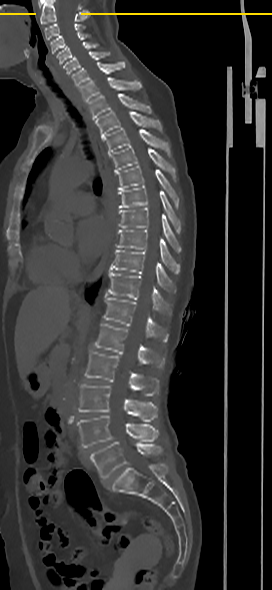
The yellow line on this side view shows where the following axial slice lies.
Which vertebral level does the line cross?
The line crosses the C2 vertebral body.
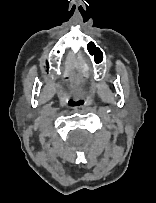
Axial CT, soft-tissue window.
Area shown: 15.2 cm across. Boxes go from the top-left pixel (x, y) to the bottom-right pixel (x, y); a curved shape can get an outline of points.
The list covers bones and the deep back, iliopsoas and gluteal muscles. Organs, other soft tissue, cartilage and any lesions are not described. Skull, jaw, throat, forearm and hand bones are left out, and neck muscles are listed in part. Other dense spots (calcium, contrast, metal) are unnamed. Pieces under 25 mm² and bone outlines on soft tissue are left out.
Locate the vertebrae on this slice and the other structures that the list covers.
C2 vertebra: (54, 113) to (101, 142) and (74, 149) to (87, 164)